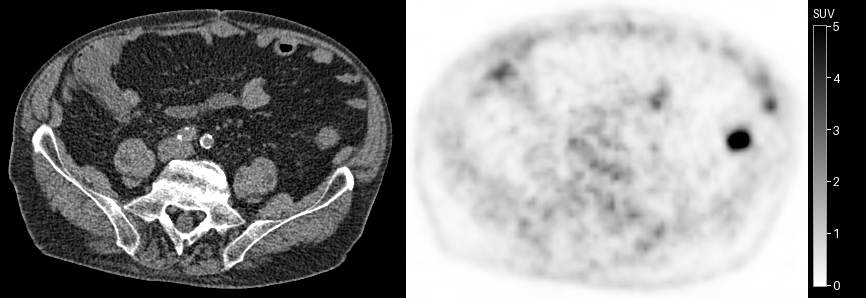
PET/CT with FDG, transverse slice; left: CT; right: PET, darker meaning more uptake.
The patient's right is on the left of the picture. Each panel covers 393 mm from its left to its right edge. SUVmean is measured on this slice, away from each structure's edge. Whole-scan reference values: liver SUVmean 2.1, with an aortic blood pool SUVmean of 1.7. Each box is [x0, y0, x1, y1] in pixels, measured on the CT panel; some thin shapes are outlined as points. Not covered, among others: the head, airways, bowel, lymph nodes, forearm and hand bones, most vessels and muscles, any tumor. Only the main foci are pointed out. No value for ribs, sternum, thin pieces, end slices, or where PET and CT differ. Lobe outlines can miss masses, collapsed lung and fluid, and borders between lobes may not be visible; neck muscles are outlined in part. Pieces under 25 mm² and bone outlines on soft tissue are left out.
Pelvic level.
The left common iliac artery is at [200, 135, 213, 149]. Right common iliac artery at [175, 127, 196, 141]. Left common iliac vein at [178, 144, 193, 157]. The right common iliac vein is at [157, 139, 179, 160], SUVmean about 1.6, below the liver. Left deep back muscles [184, 242, 219, 274]: SUVmean about 0.8. Right deep back muscles, [140, 232, 173, 268], SUVmean about 0.6. The right gluteus maximus is at [83, 238, 113, 254]. Left gluteus medius outline 343,195 350,198 350,206 333,232 279,254 255,254 255,247 264,239 287,224 322,212: SUVmean about 0.7. Right gluteus medius, outline 34,155 42,156 66,184 102,212 113,232 105,237 94,234 50,205 35,178, SUVmean about 0.8. Left psoas, [235, 159, 276, 197], SUVmean about 0.8. The left iliacus is at outline 324,176 328,176 325,189 311,205 271,217 260,215 260,210 277,196 300,198, SUVmean about 0.8. The right psoas is at [115, 139, 153, 178], SUVmean about 0.9. The right iliacus is at outline 66,158 80,167 91,167 102,173 113,187 113,194 100,191 75,174 69,168, SUVmean about 0.8. Left ilium, outline 340,165 347,165 353,176 351,189 346,189 327,206 284,221 255,241 243,253 242,260 224,268 224,249 247,227 260,219 277,221 288,218 313,206, SUVmean about 1.2. The right ilium is at outline 43,124 48,124 53,130 57,149 68,171 89,189 113,199 136,230 139,245 133,255 117,245 115,227 94,199 35,151 32,136, SUVmean about 1.2. Sacrum [123, 178, 243, 249]: SUVmean about 1.5. Vertebra at [171, 161, 226, 186].
There is increased uptake outside the named organs at [322, 131, 343, 148] (peak over SUV 5, where the scale ends).